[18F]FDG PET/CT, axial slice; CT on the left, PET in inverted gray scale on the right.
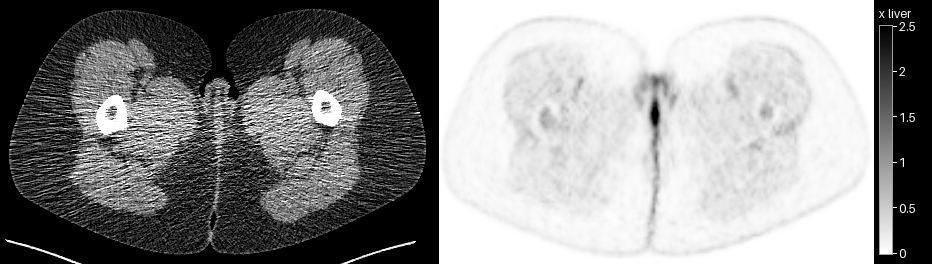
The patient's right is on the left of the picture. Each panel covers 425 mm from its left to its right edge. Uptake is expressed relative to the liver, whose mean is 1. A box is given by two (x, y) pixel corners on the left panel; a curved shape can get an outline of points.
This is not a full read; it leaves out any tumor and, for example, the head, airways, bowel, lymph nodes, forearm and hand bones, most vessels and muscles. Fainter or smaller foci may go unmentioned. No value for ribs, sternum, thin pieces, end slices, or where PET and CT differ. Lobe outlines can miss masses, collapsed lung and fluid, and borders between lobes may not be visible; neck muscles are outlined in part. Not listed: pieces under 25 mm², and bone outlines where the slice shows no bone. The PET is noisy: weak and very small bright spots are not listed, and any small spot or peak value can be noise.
Level of the upper thighs, below the pelvic bones.
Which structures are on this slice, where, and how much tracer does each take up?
| Structure | Location | Uptake |
|---|---|---|
| left gluteus maximus | (266, 139)-(356, 220) | mean uptake 0.3 times the liver's |
| right gluteus maximus | (76, 146)-(162, 211) | mean uptake 0.2 times the liver's |
| left femur | (312, 89)-(341, 126) | mean uptake 0.4 times the liver's |
| right femur | (96, 95)-(127, 134) | mean uptake 0.5 times the liver's |
Focal uptake in the region below the hip bones, near the midline, at (212, 102)-(219, 125): peak above 2.5 times the liver's mean, the top of the scale.